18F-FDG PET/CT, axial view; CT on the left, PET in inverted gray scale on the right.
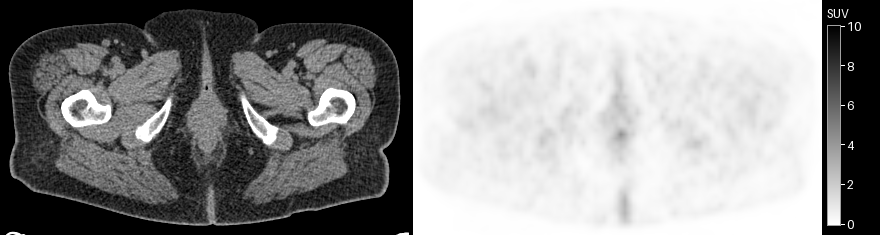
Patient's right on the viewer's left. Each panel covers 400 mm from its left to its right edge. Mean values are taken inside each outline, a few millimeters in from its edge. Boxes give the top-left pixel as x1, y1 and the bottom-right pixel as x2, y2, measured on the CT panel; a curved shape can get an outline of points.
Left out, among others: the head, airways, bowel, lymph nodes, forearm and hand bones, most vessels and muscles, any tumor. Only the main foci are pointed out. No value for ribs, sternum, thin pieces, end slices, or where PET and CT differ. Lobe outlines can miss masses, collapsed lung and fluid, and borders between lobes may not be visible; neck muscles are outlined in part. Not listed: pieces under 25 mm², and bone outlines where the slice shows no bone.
Pelvis.
Outlined structures:
- Left gluteus maximus: x1=250 y1=137 x2=343 y2=201; SUVmean 0.6
- Right gluteus maximus: x1=62 y1=138 x2=172 y2=201; SUVmean 0.7
- Left inferior pubic (ischiopubic) ramus and ischium: outline 242,95 260,117 275,126 275,139 270,144 264,142 251,128 240,99; SUVmean 1.1
- Right ischium: x1=136 y1=98 x2=170 y2=141; SUVmean 1.2
- Left femur: x1=308 y1=88 x2=355 y2=126; SUVmean 1.1
- Right femur: x1=61 y1=90 x2=110 y2=127; SUVmean 1.3